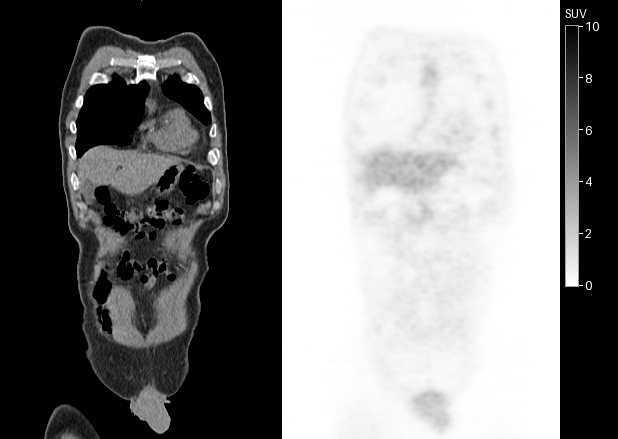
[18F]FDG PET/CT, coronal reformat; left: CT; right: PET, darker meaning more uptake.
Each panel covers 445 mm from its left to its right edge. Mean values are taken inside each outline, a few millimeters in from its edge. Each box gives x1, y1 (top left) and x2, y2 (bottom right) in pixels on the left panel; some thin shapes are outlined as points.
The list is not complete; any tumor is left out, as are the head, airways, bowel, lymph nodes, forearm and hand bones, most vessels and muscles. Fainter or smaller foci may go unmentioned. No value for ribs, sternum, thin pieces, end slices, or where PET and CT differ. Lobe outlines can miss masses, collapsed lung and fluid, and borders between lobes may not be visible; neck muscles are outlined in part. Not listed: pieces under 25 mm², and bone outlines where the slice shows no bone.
The plane lies in the front part of the trunk.
Outlined structures:
Gallbladder: x1=82 y1=180 x2=93 y2=200; mean SUV 1.7
Liver: x1=77 y1=146 x2=179 y2=194; mean SUV 2.5
Lower lobe of the right lung: x1=77 y1=152 x2=81 y2=157
Middle lobe of the right lung: x1=76 y1=101 x2=142 y2=153; mean SUV 0.4
Upper lobe of the left lung: x1=163 y1=77 x2=209 y2=123; mean SUV 0.3
Upper lobe of the right lung: x1=85 y1=79 x2=147 y2=110; mean SUV 0.3
Stomach with its contents: x1=154 y1=165 x2=182 y2=194; mean SUV 0.8
Right ventricle: x1=148 y1=109 x2=196 y2=151; mean SUV 1.1
Sternum: x1=135 y1=54 x2=156 y2=82
Right ribs: x1=90 y1=73 x2=105 y2=83 and x1=76 y1=96 x2=83 y2=108 and x1=71 y1=122 x2=75 y2=132 and x1=69 y1=148 x2=75 y2=158 and x1=71 y1=174 x2=78 y2=188
Left ribs: x1=188 y1=73 x2=197 y2=83 and x1=204 y1=98 x2=211 y2=110 and x1=210 y1=126 x2=215 y2=136 and x1=208 y1=150 x2=218 y2=162